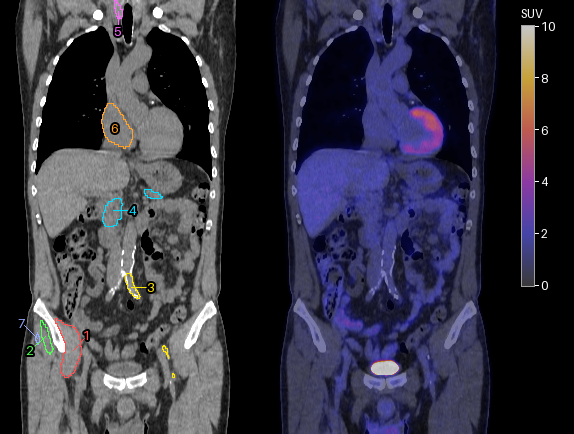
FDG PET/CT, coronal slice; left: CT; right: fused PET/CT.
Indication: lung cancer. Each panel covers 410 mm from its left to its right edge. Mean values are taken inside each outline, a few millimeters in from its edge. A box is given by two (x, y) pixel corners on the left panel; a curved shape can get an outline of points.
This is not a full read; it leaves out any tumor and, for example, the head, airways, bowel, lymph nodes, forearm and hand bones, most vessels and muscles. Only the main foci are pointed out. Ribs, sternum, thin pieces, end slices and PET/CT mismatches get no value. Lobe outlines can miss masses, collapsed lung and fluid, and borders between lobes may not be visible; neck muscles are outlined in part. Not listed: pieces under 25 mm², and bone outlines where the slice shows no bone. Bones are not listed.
The plane lies in the middle of the trunk.
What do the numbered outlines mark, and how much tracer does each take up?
1: right iliopsoas, SUVmean 0.7
2: right gluteus minimus, SUVmean 0.8
3: left iliac or femoral artery, SUVmean 1.3
4: pancreas, SUVmean 1.4
5: right thyroid lobe, SUVmean 1.6
6: right atrium, SUVmean 1.4
7: right gluteus medius
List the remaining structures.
Urinary bladder: (107, 360)-(140, 377); peak above SUV 10, the top of the scale
Liver: (37, 149)-(128, 237); SUVmean 1.8
Left lower lobe: outline (178, 154) (182, 154) (183, 156) (192, 156) (199, 161) (210, 164) (211, 177) (198, 163) (190, 160) (189, 158) (182, 158) (181, 156) (178, 156)
Right lower lobe: outline (73, 135) (97, 136) (100, 138) (100, 142) (97, 148) (86, 148) (85, 146) (56, 148) (41, 161) (37, 170) (35, 170) (37, 156) (42, 154) (46, 147) (65, 136); SUVmean 0.6
Right middle lobe: (37, 96)-(104, 155); SUVmean 0.4
Left upper lobe: (147, 28)-(210, 163); SUVmean 0.4
Right upper lobe: (44, 28)-(111, 106); SUVmean 0.3
Stomach: (137, 161)-(182, 193); SUVmean 1.2
Left thyroid lobe: (133, 0)-(141, 22); SUVmean 1.5
Myocardium: outline (154, 107) (171, 108) (182, 122) (184, 141) (181, 148) (172, 155) (147, 155) (141, 151) (138, 144) (140, 140) (148, 149) (168, 150) (177, 141) (177, 126) (171, 115) (168, 113) (150, 113) (149, 110); SUVmean 3.5
Left ventricle: (137, 112)-(176, 149); SUVmean 2.4
Aorta: (116, 47)-(151, 120) and (121, 222)-(136, 272); SUVmean 1.5
Right iliac artery: outline (119, 273) (123, 273) (122, 279) (114, 289) (111, 298) (109, 300) (105, 300) (105, 296) (108, 290) (113, 287) (118, 281)
Right external iliac or femoral artery: (82, 346)-(86, 354)
Right femoral artery: (75, 376)-(78, 380)
Left external iliac or femoral vein: (157, 348)-(169, 379); SUVmean 1.2
Right external iliac or femoral vein: (80, 352)-(90, 382); SUVmean 1.3
Right common iliac vein: (108, 280)-(113, 286)
Inferior vena cava: (107, 243)-(120, 275) and (103, 138)-(121, 158); SUVmean 1.2
Portal and splenic vein: (88, 192)-(115, 197) and (142, 196)-(147, 202)
Pulmonary artery: (130, 73)-(147, 93); SUVmean 1.5
Left gluteus medius: (207, 332)-(213, 351)
Left gluteus minimus: (196, 324)-(209, 351); SUVmean 0.8
Left iliopsoas: (168, 315)-(196, 377); SUVmean 0.7